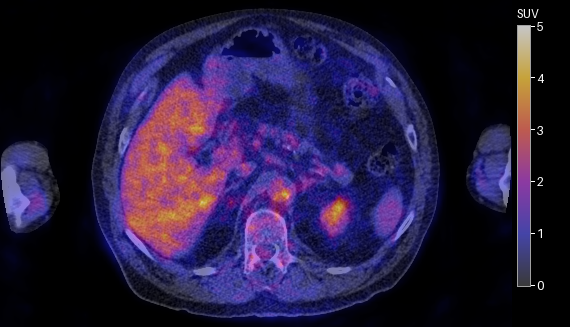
18F-FDG PET/CT, axial slice; fused image.
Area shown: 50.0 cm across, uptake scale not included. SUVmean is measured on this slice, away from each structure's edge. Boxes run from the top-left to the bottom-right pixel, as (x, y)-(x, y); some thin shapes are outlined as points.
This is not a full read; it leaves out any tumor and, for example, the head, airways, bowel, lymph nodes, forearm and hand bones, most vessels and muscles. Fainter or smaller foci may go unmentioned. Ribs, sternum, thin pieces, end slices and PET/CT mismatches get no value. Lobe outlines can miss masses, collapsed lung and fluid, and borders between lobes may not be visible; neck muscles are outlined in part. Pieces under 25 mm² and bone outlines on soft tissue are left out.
Abdomen.
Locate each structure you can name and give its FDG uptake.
The left adrenal is at (300, 174)-(325, 189). Right adrenal: (221, 180)-(242, 193). Left kidney, (320, 202)-(348, 233), mean SUV 2.9. Liver (121, 48)-(240, 256): mean SUV 2.7. Pancreas outline (255, 119) (272, 125) (280, 123) (286, 130) (296, 131) (300, 139) (313, 143) (322, 156) (310, 150) (298, 150) (296, 145) (283, 139) (261, 135) and (334, 162)-(353, 184): mean SUV 1.3. Spleen (371, 188)-(402, 236): mean SUV 1.6. Stomach with its contents (214, 28)-(310, 125): mean SUV 0.8. Aorta (268, 176)-(294, 201): mean SUV 2.5. The IVC is at (235, 162)-(256, 176), mean SUV 2.0. Portal or splenic vein at (211, 148)-(230, 161) and (314, 159)-(333, 176). Left paraspinal muscles (274, 267)-(351, 299): mean SUV 0.8. Right paraspinal muscles, (177, 270)-(259, 301), mean SUV 0.9. Left humerus: (499, 149)-(511, 201). Right humerus, (2, 165)-(28, 225), mean SUV 0.8. Vertebra (244, 208)-(302, 273): mean SUV 1.6. Right ribs: (120, 126)-(128, 152) and (126, 230)-(150, 256) and (194, 268)-(214, 273). The left ribs are at (406, 123)-(416, 149) and (395, 211)-(413, 238) and (328, 267)-(350, 273).